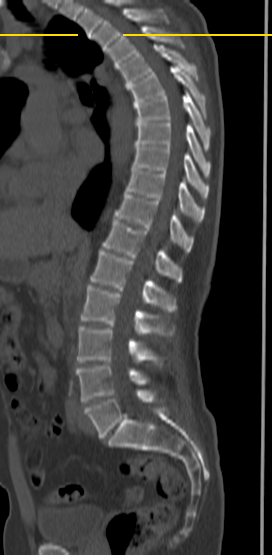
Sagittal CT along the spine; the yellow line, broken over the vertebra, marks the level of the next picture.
Level: T3.
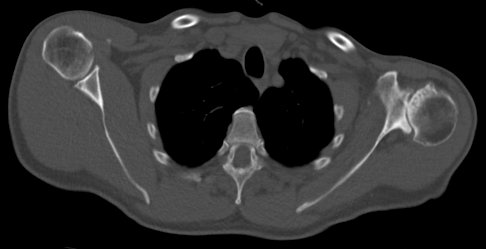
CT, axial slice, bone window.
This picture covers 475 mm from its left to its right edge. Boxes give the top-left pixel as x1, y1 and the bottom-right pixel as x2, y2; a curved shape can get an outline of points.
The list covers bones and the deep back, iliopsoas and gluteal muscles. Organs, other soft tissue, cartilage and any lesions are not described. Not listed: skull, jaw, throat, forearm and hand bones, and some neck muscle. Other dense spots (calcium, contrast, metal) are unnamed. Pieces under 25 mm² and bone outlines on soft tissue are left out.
[{"structure": "part of T2", "location": "x1=235 y1=108 x2=253 y2=114"}, {"structure": "T3 vertebra", "location": "x1=228 y1=115 x2=259 y2=144"}, {"structure": "part of T4", "location": "outline 232,145 236,145 231,160 234,168 244,168 249,164 251,146 256,156 265,163 261,168 255,168 245,180 238,204 235,202 239,193 237,183 223,168"}, {"structure": "left 1st rib", "location": "x1=309 y1=66 x2=327 y2=78"}, {"structure": "left 2nd rib", "location": "x1=334 y1=105 x2=342 y2=119"}, {"structure": "left 3rd rib", "location": "x1=332 y1=134 x2=342 y2=147"}, {"structure": "left 4th rib", "location": "x1=314 y1=157 x2=330 y2=168 and x1=257 y1=140 x2=265 y2=154"}, {"structure": "right 1st rib", "location": "x1=175 y1=52 x2=193 y2=61"}, {"structure": "right 2nd rib", "location": "x1=149 y1=86 x2=159 y2=102"}, {"structure": "right 3rd rib", "location": "x1=148 y1=123 x2=156 y2=139"}, {"structure": "right 4th rib", "location": "x1=154 y1=151 x2=168 y2=164 and x1=220 y1=140 x2=228 y2=153"}, {"structure": "right 5th rib", "location": "x1=187 y1=174 x2=200 y2=181"}, {"structure": "left clavicle", "location": "x1=325 y1=30 x2=353 y2=51"}, {"structure": "right clavicle", "location": "x1=172 y1=14 x2=202 y2=28"}, {"structure": "left humerus", "location": "x1=406 y1=84 x2=458 y2=146"}, {"structure": "right humerus", "location": "x1=42 y1=26 x2=92 y2=80"}, {"structure": "left scapula", "location": "outline 390,70 397,71 396,81 401,89 413,92 405,109 411,133 393,130 384,135 343,183 315,204 297,212 305,202 325,194 328,187 340,180 373,146 386,117 385,106 377,91 378,80"}, {"structure": "right scapula", "location": "outline 93,65 98,66 109,136 129,176 145,190 148,202 127,177 112,150 100,110 75,86"}, {"structure": "left deep back muscles", "location": "x1=246 y1=171 x2=279 y2=201"}, {"structure": "right deep back muscles", "location": "x1=202 y1=171 x2=234 y2=202"}]